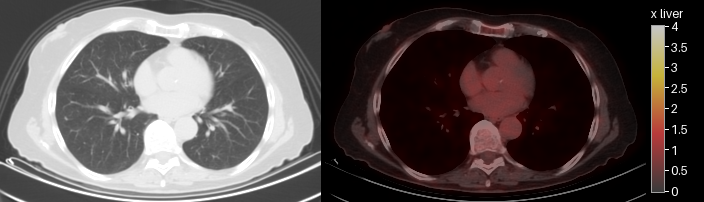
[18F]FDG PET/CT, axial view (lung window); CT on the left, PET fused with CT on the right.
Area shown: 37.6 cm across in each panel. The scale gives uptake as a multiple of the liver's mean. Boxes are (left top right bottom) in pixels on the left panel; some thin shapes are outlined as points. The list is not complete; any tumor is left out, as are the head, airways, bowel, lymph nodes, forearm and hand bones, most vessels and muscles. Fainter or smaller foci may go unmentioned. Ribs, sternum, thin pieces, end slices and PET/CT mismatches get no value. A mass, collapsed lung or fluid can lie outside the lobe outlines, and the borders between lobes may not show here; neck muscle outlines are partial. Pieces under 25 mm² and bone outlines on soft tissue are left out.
Chest.
Structures:
- Left lower lobe: (182 69 267 169); mean uptake 0.2 times the liver's
- Right lower lobe: (56 87 157 174); mean uptake 0.2 times the liver's
- Right middle lobe: (57 35 169 99); mean uptake 0.2 times the liver's
- Left upper lobe: (181 35 256 99); mean uptake 0.2 times the liver's
- Right upper lobe: (102 30 165 42)
- Myocardium: (179 64 211 101)
- Left atrium: (146 89 195 115); mean uptake 0.7 times the liver's
- Right atrium: (133 62 155 96); mean uptake 0.7 times the liver's
- Left ventricle: (174 76 200 97)
- Right ventricle: (164 48 196 71); mean uptake 0.6 times the liver's
- Aorta: (175 117 197 139) and (158 70 170 88); mean uptake 0.7 times the liver's
- Left deep back muscles: (168 169 201 182); mean uptake 0.3 times the liver's
- Right deep back muscles: (130 170 158 184); mean uptake 0.3 times the liver's
- Sternum: (150 22 181 37)
- Vertebrae (parts of two levels): (146 122 177 154) and (146 160 178 173) and (161 180 164 185)
- Right ribs: (61 46 81 73) and (49 94 55 113) and (53 127 65 151) and (80 167 109 180)
- Left ribs: (250 53 264 75) and (267 87 273 107) and (263 118 272 141) and (177 149 184 159) and (231 152 258 174)